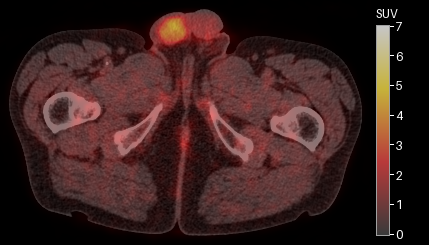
PET/CT with FDG, axial view; fused image.
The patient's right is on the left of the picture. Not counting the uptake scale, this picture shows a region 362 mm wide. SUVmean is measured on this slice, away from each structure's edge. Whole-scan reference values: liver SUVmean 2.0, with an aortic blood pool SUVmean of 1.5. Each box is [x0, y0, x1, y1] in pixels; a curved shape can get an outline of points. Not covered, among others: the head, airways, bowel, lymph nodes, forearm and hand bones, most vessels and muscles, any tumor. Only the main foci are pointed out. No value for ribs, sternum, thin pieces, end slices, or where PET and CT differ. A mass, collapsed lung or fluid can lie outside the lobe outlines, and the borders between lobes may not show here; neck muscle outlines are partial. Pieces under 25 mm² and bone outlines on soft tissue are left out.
The slice passes through the pelvis.
The left gluteus maximus is at [203, 167, 315, 220], SUVmean about 0.7. Right gluteus maximus, [50, 156, 152, 217], SUVmean about 0.7. The left iliopsoas is at [284, 96, 291, 101]. Left inferior pubic (ischiopubic) ramus and ischium outline 209,101 236,133 252,142 245,161 233,154 219,138 210,117: SUVmean about 1.1. Right inferior pubic (ischiopubic) ramus and ischium outline 159,102 162,102 162,109 142,140 126,154 119,154 115,133 143,121: SUVmean about 1.2. The left femur is at [271, 106, 323, 150], SUVmean about 0.7. The right femur is at [43, 91, 99, 132], SUVmean about 0.8.
There is increased uptake outside the named organs at [168, 21, 182, 32] (peak SUV 4.6 in this picture).